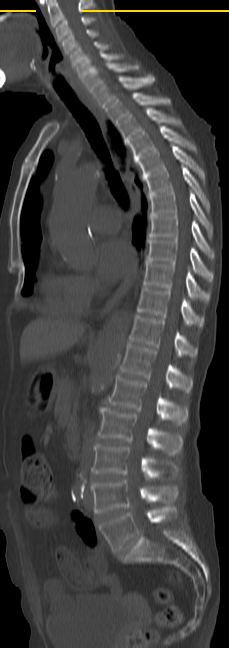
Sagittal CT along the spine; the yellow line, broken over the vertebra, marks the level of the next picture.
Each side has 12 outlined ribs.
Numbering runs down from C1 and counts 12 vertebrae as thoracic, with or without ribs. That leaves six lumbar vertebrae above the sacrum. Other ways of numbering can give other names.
The line runs through the body of C2.
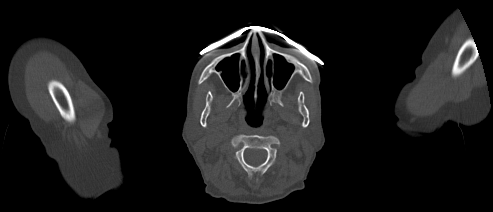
Axial CT, bone window.
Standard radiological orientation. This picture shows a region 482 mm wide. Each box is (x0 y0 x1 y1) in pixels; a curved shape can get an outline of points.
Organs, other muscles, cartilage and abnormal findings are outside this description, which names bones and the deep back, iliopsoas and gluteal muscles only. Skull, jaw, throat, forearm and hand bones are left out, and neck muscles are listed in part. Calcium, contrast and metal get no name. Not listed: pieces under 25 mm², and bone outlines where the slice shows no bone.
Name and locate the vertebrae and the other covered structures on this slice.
On this slice:
- C2 vertebra: (232 135 278 179)
- Left humerus: (451 38 478 79)
- Right humerus: (47 78 75 123)